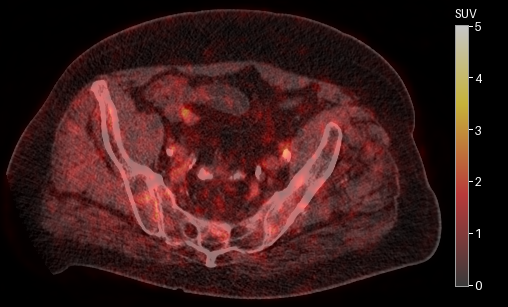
FDG PET/CT, axial slice; fused image.
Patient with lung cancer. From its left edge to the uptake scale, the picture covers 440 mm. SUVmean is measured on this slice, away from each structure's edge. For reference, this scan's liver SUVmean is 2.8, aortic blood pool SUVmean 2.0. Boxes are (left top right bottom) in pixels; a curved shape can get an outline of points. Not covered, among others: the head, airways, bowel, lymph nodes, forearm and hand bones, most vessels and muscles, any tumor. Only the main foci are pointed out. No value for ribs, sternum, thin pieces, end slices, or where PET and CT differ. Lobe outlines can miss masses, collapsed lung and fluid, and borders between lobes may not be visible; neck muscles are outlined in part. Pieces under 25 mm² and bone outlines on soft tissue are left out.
Pelvis.
On this slice:
Left iliac artery: (283 148 290 160)
Right iliac artery: (166 145 177 154)
Left iliac vein: (266 156 285 169)
Right iliac vein: (175 147 187 160)
Left deep back muscles: (228 255 242 266)
Right deep back muscles: (186 250 202 258)
Left gluteus maximus: (263 215 390 271); SUVmean 0.5
Right gluteus maximus: (40 198 157 257); SUVmean 0.7
Left gluteus medius: (309 135 390 221); SUVmean 0.7
Right gluteus medius: (52 104 126 206); SUVmean 1.0
Left gluteus minimus: outline 351,130 362,133 356,163 344,180 323,194 321,190 334,175 345,151 346,135; SUVmean 0.8
Right gluteus minimus: outline 86,96 93,96 96,102 103,143 114,171 95,147 83,107; SUVmean 1.0
Left iliopsoas: (291 105 351 167); SUVmean 0.9
Right iliopsoas: (112 90 162 163); SUVmean 0.9
Left hip bone: outline 331,122 339,127 340,143 330,175 288,228 269,243 266,225 280,192 288,187 298,170 314,154 324,128; SUVmean 1.1
Right ilium: outline 101,79 105,81 116,108 126,151 154,173 153,191 160,212 157,235 141,228 123,176 107,152 101,131 100,104 91,89 92,84; SUVmean 1.2
Sacrum: outline 155,176 162,179 173,195 174,203 184,212 204,221 230,225 230,238 234,241 249,231 246,221 256,215 275,193 279,193 267,216 267,244 253,252 229,249 214,258 214,266 208,266 206,255 190,244 166,243 160,232 163,227 154,187; SUVmean 1.1